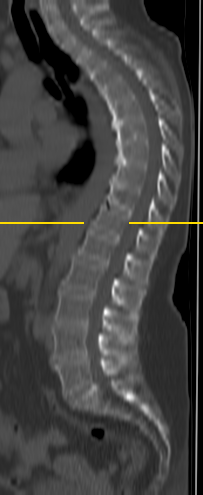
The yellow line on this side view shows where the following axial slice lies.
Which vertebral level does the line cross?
The slice is at T12.
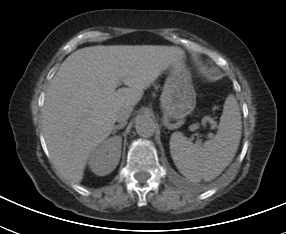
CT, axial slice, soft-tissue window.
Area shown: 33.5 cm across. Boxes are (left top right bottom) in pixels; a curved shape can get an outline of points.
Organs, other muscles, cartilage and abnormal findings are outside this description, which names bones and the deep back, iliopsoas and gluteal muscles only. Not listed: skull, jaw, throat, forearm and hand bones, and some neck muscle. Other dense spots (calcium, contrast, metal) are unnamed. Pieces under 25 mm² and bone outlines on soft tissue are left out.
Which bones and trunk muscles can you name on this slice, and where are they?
| Structure | Location |
|---|---|
| part of T11 | (130 184 154 205) |
| T12 vertebra | (125 140 160 191) |
| left 7th rib | (219 63 227 67) |
| left 8th rib | (234 81 239 90) |
| left 9th rib | (243 104 247 116) |
| left 10th rib | (241 141 247 159) |
| left 11th rib | (200 189 215 198) |
| left 12th rib | (161 171 164 177) |
| right 8th rib | (47 68 53 78) |
| right 9th rib | (39 93 43 106) |
| right 10th rib | (40 136 48 155) |
| right 11th rib | (73 185 88 194) |
| right 12th rib | (121 170 125 178) |
| left deep back muscles | (148 190 184 210) |
| right deep back muscles | (91 188 135 208) |